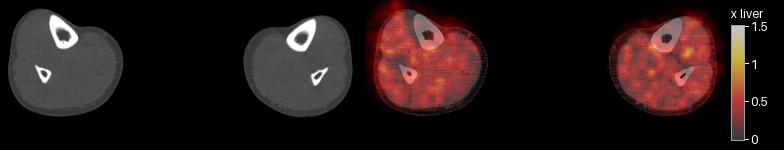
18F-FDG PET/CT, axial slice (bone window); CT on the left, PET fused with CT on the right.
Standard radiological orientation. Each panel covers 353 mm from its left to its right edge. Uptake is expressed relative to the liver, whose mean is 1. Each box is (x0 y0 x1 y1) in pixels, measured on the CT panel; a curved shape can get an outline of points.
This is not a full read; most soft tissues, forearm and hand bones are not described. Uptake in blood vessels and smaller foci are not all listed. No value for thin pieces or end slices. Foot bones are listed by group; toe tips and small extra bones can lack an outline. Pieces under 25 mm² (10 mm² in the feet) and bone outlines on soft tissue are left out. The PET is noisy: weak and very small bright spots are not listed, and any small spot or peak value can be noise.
The slice passes through the lower legs.
[{"structure": "left fibula", "location": "(311 67 327 85)"}, {"structure": "right fibula", "location": "(35 65 51 83)"}, {"structure": "left tibia", "location": "(286 18 316 52)", "uptake": "mean uptake 0.2 times the liver's"}, {"structure": "right tibia", "location": "(48 14 78 50)", "uptake": "mean uptake 0.2 times the liver's"}]